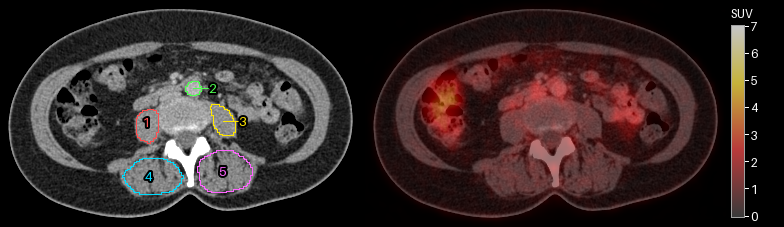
18F-FDG PET/CT, axial view; left: CT; right: fused PET/CT.
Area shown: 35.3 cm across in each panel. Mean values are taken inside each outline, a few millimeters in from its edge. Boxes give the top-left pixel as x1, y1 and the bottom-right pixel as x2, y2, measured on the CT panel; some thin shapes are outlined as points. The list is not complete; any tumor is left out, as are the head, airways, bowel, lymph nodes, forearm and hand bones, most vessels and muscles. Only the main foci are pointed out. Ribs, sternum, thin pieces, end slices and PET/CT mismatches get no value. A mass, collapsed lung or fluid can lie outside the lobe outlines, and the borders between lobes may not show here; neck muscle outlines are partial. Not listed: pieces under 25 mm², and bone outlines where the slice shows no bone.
The slice passes through the abdomen.
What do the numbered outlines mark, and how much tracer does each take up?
1: right psoas, SUVmean 1.0
2: aorta
3: left psoas, SUVmean 0.9
4: right deep back muscles, SUVmean 0.8
5: left deep back muscles, SUVmean 0.8
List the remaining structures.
Inferior vena cava: x1=162 y1=92 x2=175 y2=98
Vertebrae (parts of two levels): x1=197 y1=138 x2=209 y2=151 and x1=165 y1=139 x2=175 y2=154 and outline 196,142 206,151 197,155 193,162 190,186 182,162 178,158 170,157 168,153 175,146 182,155 189,156